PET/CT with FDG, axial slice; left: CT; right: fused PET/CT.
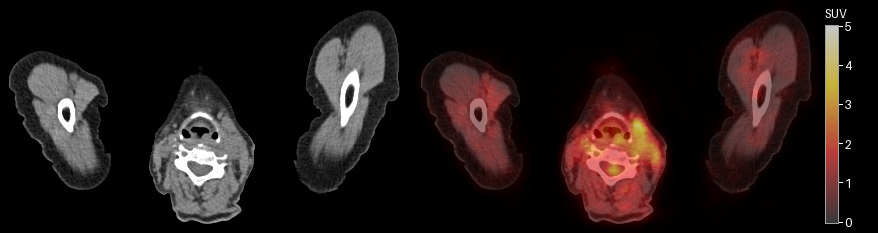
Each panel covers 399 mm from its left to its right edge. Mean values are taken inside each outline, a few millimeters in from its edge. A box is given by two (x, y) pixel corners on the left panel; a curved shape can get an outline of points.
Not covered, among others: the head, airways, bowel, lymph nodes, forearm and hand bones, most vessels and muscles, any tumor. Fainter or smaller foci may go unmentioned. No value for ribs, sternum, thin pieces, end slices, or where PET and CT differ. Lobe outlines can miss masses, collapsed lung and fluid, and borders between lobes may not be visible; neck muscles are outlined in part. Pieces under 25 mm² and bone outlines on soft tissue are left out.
Middle of the neck.
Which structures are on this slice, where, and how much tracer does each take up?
On this slice:
Left humerus: (341, 69)-(359, 124); SUVmean about 0.8
Right humerus: (58, 97)-(74, 131); SUVmean about 0.6
Cervical vertebra: (176, 145)-(226, 184); SUVmean about 1.7
A focus of increased uptake lies in the middle of the neck, left of the midline, in front of the spine, at (222, 123)-(230, 131); peak SUV 3.9 in this picture.